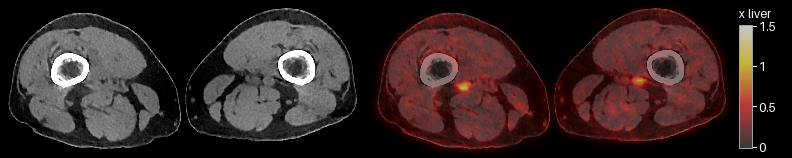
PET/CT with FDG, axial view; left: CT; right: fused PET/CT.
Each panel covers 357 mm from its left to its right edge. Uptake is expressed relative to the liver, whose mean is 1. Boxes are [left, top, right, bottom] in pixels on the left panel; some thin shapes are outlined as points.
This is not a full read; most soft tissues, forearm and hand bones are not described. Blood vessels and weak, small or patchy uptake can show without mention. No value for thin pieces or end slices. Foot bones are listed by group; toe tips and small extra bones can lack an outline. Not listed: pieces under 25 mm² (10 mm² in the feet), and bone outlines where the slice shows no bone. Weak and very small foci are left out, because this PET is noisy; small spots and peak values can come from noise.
Thighs.
Structures:
Left femur: [279, 49, 315, 85]; mean uptake 0.1 times the liver's
Right femur: [50, 52, 89, 86]; mean uptake 0.1 times the liver's